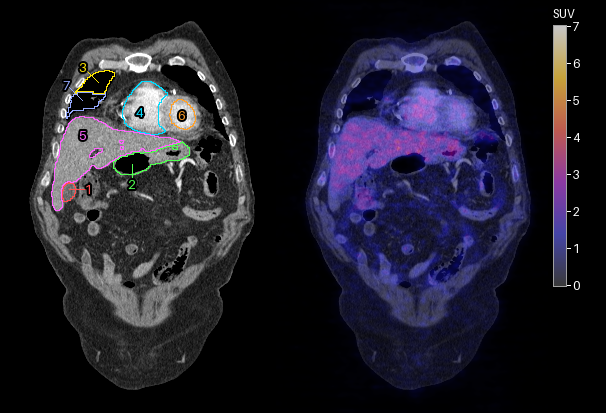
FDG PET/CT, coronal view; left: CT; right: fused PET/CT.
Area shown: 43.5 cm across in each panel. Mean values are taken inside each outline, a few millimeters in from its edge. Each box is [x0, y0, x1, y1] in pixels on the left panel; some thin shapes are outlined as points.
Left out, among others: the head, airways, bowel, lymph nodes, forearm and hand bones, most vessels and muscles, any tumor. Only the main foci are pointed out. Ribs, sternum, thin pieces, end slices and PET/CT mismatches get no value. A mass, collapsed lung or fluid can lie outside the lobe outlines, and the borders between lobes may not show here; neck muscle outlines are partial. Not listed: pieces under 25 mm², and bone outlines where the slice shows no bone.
The plane lies in the front part of the trunk.
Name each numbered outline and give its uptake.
1: gallbladder, mean SUV 1.3, below the liver
2: stomach with its contents, mean SUV 1.0, below the liver
3: upper lobe of the right lung, mean SUV 0.4, well below the liver
4: right ventricle, mean SUV 1.8, similar to the liver
5: liver, mean SUV 2.1
6: left ventricle, mean SUV 1.6, below the liver
7: middle lobe of the right lung, mean SUV 0.6, well below the liver
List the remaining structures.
Upper lobe of the left lung: outline 164,64 187,66 208,86 225,135 216,127 213,112 202,106 197,95 190,93 177,80 167,76 162,70; mean SUV 0.5, well below the liver
Heart muscle: [159, 92, 201, 135]; mean SUV 1.3, below the liver
Sternum: [125, 52, 150, 71]
Right ribs: [98, 60, 102, 65] and [75, 77, 83, 86] and [65, 94, 69, 102] and [61, 109, 65, 117] and [57, 124, 62, 131] and [52, 141, 58, 156] and [41, 171, 48, 180]
Left ribs: [173, 56, 184, 63] and [198, 71, 205, 78] and [209, 84, 215, 91] and [216, 98, 220, 108] and [223, 116, 227, 123] and [229, 134, 234, 145] and [237, 165, 241, 179]